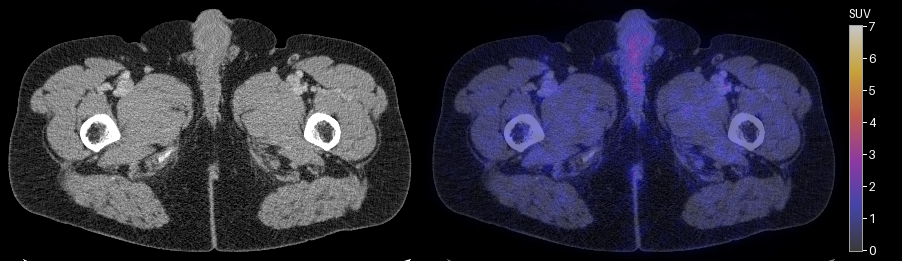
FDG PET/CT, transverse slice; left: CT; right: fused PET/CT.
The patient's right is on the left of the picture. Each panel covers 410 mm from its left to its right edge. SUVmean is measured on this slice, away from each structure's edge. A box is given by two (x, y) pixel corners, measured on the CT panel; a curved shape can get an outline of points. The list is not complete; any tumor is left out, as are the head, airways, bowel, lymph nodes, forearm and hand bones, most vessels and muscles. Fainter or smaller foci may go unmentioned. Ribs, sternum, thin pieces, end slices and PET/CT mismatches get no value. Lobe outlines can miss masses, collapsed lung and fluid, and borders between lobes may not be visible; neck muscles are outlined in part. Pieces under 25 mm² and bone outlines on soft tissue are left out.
Level of the upper thighs, below the pelvic bones.
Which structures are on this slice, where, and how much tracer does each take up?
Anatomy and uptake:
Left gluteus maximus: (264, 175)-(361, 225); SUVmean 0.6
Right gluteus maximus: (64, 174)-(163, 225); SUVmean 0.6
Left femur: (303, 113)-(340, 150); SUVmean 0.8
Right femur: (80, 114)-(121, 151); SUVmean 1.1